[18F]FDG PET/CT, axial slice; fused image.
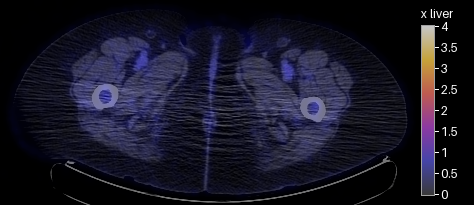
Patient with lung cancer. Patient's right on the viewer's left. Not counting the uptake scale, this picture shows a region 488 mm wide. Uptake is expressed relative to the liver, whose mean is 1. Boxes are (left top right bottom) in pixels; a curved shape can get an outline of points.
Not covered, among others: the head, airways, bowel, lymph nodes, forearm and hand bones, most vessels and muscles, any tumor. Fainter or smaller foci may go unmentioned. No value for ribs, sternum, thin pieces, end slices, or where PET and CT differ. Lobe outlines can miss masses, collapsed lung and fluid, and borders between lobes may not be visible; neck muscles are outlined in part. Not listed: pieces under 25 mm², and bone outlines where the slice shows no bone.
Level of the upper thighs, below the pelvic bones.
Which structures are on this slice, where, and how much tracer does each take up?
On this slice:
- Left gluteus maximus: (266 128 330 167); mean uptake 0.2 times the liver's
- Right gluteus maximus: (83 117 156 159); mean uptake 0.3 times the liver's
- Left femur: (300 96 325 121); mean uptake 0.5 times the liver's
- Right femur: (92 84 118 108); mean uptake 0.6 times the liver's